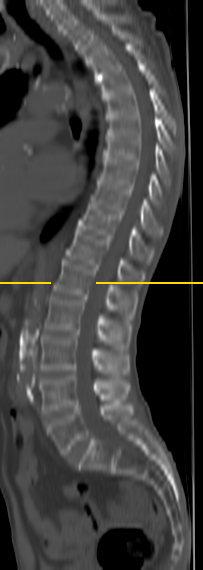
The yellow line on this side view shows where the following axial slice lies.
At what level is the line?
The line runs through the body of L1.
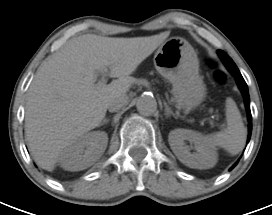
Transverse CT slice, soft-tissue window.
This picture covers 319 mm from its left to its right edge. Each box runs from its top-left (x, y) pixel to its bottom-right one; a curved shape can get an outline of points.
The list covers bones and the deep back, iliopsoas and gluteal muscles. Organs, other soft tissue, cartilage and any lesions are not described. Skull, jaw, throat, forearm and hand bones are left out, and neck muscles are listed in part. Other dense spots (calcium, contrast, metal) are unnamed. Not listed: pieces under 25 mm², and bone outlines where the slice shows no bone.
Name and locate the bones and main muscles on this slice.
[{"structure": "part of T12", "location": "(137, 164) to (152, 189) and (124, 163) to (133, 170)"}, {"structure": "L1 vertebra", "location": "(106, 116) to (167, 172)"}, {"structure": "left 8th rib", "location": "(241, 69) to (250, 84)"}, {"structure": "left 9th rib", "location": "(250, 102) to (256, 117)"}, {"structure": "left 10th rib", "location": "(245, 141) to (252, 157)"}, {"structure": "left 11th rib", "location": "(215, 174) to (229, 184)"}, {"structure": "left 12th rib", "location": "(177, 172) to (193, 179)"}, {"structure": "right 8th rib", "location": "(21, 73) to (32, 90)"}, {"structure": "right 9th rib", "location": "(17, 106) to (22, 121)"}, {"structure": "right 10th rib", "location": "(20, 144) to (29, 162)"}, {"structure": "right 11th rib", "location": "(46, 180) to (62, 189)"}, {"structure": "right 12th rib", "location": "(84, 172) to (99, 179)"}, {"structure": "left deep back muscles", "location": "(146, 170) to (200, 195)"}, {"structure": "right deep back muscles", "location": "(77, 174) to (132, 195)"}]